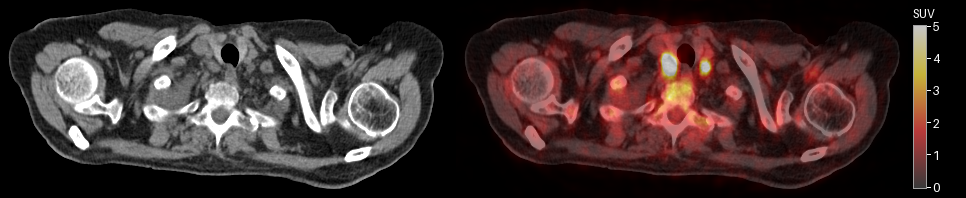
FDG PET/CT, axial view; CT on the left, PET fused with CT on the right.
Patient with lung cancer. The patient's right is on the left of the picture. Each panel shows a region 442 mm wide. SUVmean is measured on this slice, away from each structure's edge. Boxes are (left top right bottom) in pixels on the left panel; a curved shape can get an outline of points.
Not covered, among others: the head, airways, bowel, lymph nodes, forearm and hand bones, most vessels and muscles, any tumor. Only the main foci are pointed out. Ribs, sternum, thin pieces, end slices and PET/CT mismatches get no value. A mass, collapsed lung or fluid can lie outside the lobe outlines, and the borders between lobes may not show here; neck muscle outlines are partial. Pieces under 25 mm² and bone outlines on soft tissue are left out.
The slice passes through the thoracic inlet.
Left thyroid lobe: (235 37 247 60). Right thyroid lobe at (210 35 225 62). Left deep back muscles, (223 127 252 151), SUVmean 1.3. Right deep back muscles (179 126 212 149): SUVmean 0.8. The left clavicle is at outline 275,45 285,49 296,61 306,100 320,131 308,124 299,90 278,58, SUVmean 0.8. The right clavicle is at (152 35 177 60), SUVmean 0.9. Left humerus (348 82 398 136): SUVmean 0.7. Right humerus, (56 58 97 104), SUVmean 0.7. Left scapula (318 96 353 129) and (345 147 369 162): SUVmean 1.1. Right scapula, (72 93 120 122) and (69 126 88 149), SUVmean 1.2. Vertebrae (parts of two levels) (204 83 237 107) and outline 208,105 214,106 210,118 215,125 223,125 237,111 253,120 256,130 232,124 220,134 217,142 207,125 186,124 189,117: SUVmean 2.8. Right ribs: (156 77 170 88) and (176 101 199 112) and (145 106 167 120). Left ribs at (270 86 284 99) and (246 109 274 125).
Focal uptake in the lower neck, near the midline, next to the right thyroid lobe, at (205 52 220 78): peak above SUV 5, the top of the scale. There is a focus of increased uptake in the lower neck, left of the midline (peak above SUV 5, the top of the scale), at (244 60 254 74).